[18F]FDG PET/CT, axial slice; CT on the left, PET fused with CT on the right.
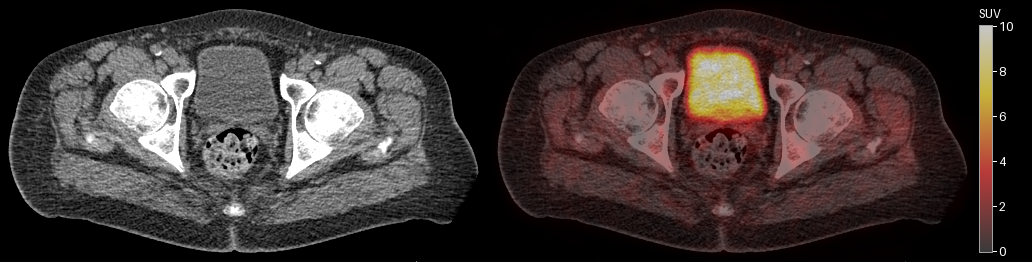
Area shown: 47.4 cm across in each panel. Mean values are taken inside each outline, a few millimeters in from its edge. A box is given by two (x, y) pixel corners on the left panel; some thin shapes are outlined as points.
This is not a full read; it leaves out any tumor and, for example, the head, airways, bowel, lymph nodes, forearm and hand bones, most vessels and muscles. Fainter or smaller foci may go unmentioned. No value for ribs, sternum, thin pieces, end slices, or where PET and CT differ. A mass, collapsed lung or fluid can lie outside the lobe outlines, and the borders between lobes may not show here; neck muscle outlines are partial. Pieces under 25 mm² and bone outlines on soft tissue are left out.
Pelvis.
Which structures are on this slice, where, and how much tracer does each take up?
On this slice:
Urinary bladder: (194, 46)-(277, 121); peak above SUV 10, the top of the scale
Left femoral artery: (315, 53)-(326, 63)
Right femoral artery: (150, 44)-(161, 55)
Left femoral vein: (298, 55)-(314, 71); SUVmean 1.0
Right femoral vein: (162, 49)-(178, 65)
Left gluteus maximus: (264, 155)-(423, 223); SUVmean 0.7
Right gluteus maximus: (58, 155)-(203, 220); SUVmean 0.8
Right gluteus medius: (54, 106)-(92, 149); SUVmean 1.2
Right gluteus minimus: (87, 122)-(95, 134)
Left iliopsoas: (324, 56)-(366, 86); SUVmean 0.8
Right iliopsoas: (108, 47)-(153, 72); SUVmean 0.9
Left hip bone around the acetabulum: (279, 75)-(331, 178); SUVmean 1.4
Right hip bone around the acetabulum: (139, 70)-(195, 171); SUVmean 1.3
Coccyx or lowest sacrum: (225, 203)-(243, 214)
Left femur: (304, 89)-(363, 145) and (371, 138)-(390, 156); SUVmean 0.9
Right femur: (110, 79)-(168, 135) and (87, 135)-(99, 145); SUVmean 0.8